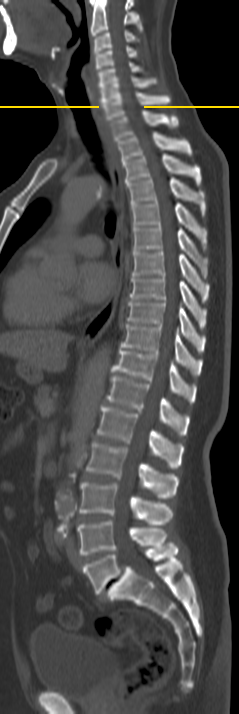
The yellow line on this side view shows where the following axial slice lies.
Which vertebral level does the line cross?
The line runs through the body of C7.
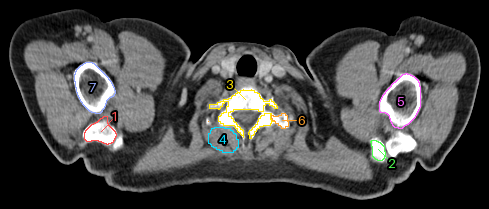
Axial CT, soft-tissue window.
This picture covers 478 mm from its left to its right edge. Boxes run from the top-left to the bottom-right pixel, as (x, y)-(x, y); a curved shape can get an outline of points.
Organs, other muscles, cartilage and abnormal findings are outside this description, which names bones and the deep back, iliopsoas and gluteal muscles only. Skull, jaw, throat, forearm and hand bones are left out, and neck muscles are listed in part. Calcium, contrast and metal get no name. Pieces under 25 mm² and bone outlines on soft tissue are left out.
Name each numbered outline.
1: right scapula
2: left clavicle
3: C7
4: right paraspinal muscles (part)
5: left humerus
6: T1
7: right humerus
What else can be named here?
Right clavicle: (114, 136)-(122, 147)
Left scapula: (386, 128)-(415, 155)
Left paraspinal muscles (part): (254, 128)-(286, 155)